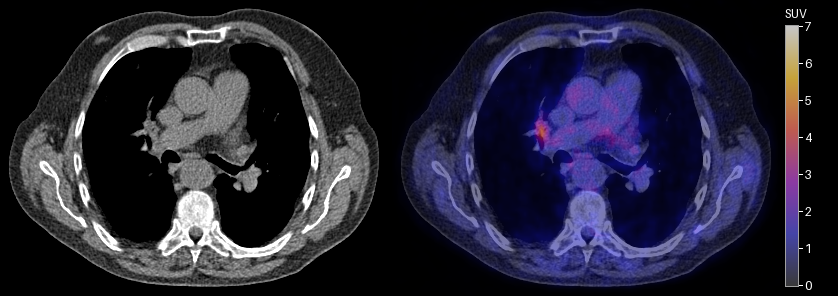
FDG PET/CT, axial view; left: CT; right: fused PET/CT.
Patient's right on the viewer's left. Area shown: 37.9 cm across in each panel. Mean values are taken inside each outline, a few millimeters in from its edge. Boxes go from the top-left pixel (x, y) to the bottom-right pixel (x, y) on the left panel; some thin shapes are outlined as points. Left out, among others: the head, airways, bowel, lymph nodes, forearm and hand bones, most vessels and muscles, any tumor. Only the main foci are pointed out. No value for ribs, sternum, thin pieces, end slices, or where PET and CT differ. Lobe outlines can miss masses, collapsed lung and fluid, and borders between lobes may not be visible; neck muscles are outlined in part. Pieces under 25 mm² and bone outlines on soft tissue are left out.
Thoracic level.
| Structure | Location | Uptake |
|---|---|---|
| left lower lobe | (214, 175) to (288, 246) | SUVmean 0.6 |
| right lower lobe | (106, 164) to (176, 243) | SUVmean 0.5 |
| left upper lobe | (231, 44) to (310, 217) | SUVmean 0.4 |
| right upper lobe | (83, 49) to (190, 214) | SUVmean 0.5 |
| aorta | (174, 76) to (208, 114) and (180, 159) to (214, 188) | SUVmean 1.6 |
| pulmonary artery | outline (220, 75) (237, 75) (247, 83) (245, 98) (233, 120) (220, 131) (204, 132) (179, 148) (158, 148) (157, 139) (161, 132) (199, 119) (208, 111) (212, 86) and (244, 170) to (256, 189) | SUVmean 1.6 |
| left deep back muscles | (200, 249) to (236, 269) | SUVmean 1.1 |
| right deep back muscles | (154, 249) to (190, 269) | SUVmean 1.1 |
| left scapula | outline (346, 165) (350, 169) (349, 174) (337, 181) (332, 187) (325, 215) (313, 227) (304, 232) (305, 227) (313, 224) (323, 212) (329, 188) | - |
| right scapula | outline (41, 161) (45, 161) (55, 172) (59, 182) (58, 193) (63, 204) (74, 215) (81, 217) (85, 225) (61, 205) (57, 195) (55, 179) (42, 170) (40, 167) | - |
| sternum | (187, 28) to (225, 44) | - |
| vertebrae (parts of two levels) | (163, 192) to (228, 255) and (191, 249) to (199, 260) | - |
| right ribs | (98, 47) to (131, 83) and (75, 112) to (83, 137) and (74, 153) to (80, 176) and (78, 176) to (88, 206) and (158, 220) to (180, 249) and (93, 222) to (122, 251) | - |
| left ribs | (284, 58) to (294, 77) and (309, 116) to (317, 137) and (311, 150) to (317, 169) and (303, 185) to (314, 209) and outline (216, 221) (228, 240) (246, 249) (268, 246) (291, 233) (277, 251) (237, 257) (213, 236) (212, 226) | - |
A focus of increased uptake lies in the chest, right of the midline, next to the right upper lobe, at (145, 123) to (154, 141); peak SUV 4.4 in this picture.